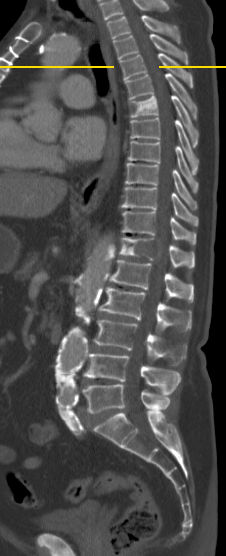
The yellow line on this side view shows where the following axial slice lies.
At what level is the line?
The line crosses the T4 vertebral body.
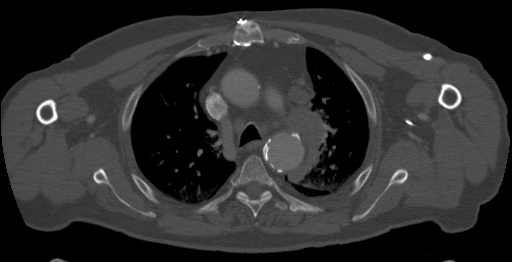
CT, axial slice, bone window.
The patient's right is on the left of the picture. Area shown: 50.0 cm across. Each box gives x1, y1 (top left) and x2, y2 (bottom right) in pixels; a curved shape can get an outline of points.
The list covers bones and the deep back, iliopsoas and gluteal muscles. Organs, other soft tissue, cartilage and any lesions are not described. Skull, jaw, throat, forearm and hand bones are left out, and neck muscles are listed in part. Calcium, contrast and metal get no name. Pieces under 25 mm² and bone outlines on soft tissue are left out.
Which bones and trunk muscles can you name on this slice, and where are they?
T4: x1=237 y1=155 x2=271 y2=183 and x1=237 y1=195 x2=271 y2=215. Part of T5: x1=275 y1=203 x2=287 y2=209 and x1=261 y1=190 x2=270 y2=195 and x1=238 y1=192 x2=247 y2=197. The left rib 2 is at x1=289 y1=35 x2=303 y2=43. Left rib 3 at outline 345,64 367,86 376,112 374,120 369,115 365,99 358,91. Left rib 4 at x1=352 y1=166 x2=371 y2=194. Left rib 5: outline 271,180 282,192 320,209 318,211 292,210 286,200 270,185. Right rib 2: x1=177 y1=42 x2=200 y2=57. Right rib 3 at x1=123 y1=87 x2=140 y2=129. The right rib 4 is at x1=132 y1=175 x2=157 y2=202. The right rib 5 is at x1=200 y1=179 x2=237 y2=212. The sternum is at x1=233 y1=20 x2=263 y2=46. Left humerus: x1=438 y1=83 x2=461 y2=109. Right humerus: x1=36 y1=99 x2=57 y2=124. Left scapula: outline 400,168 407,172 405,181 400,185 391,186 365,216 355,220 353,218 356,215 362,214 372,205 385,189 395,171. The right scapula is at outline 99,168 105,172 113,189 125,202 139,211 152,212 154,215 148,216 133,210 122,202 109,186 98,184 94,180 93,174. The left paraspinal muscles are at x1=261 y1=206 x2=297 y2=226. Right paraspinal muscles: x1=214 y1=204 x2=250 y2=226.